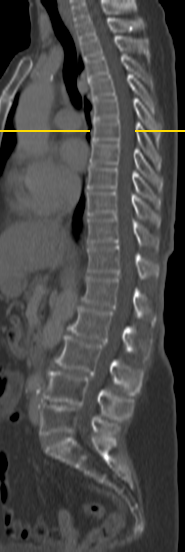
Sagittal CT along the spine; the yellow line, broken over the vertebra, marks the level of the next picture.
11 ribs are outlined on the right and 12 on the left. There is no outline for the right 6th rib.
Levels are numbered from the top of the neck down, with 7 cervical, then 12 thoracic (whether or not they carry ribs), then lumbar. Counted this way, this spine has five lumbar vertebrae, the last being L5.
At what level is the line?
The line crosses the T7 vertebral body.
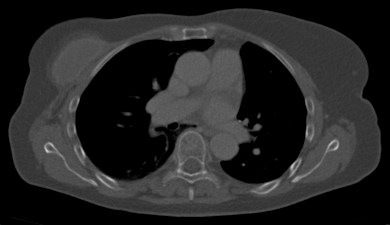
Axial CT, bone window.
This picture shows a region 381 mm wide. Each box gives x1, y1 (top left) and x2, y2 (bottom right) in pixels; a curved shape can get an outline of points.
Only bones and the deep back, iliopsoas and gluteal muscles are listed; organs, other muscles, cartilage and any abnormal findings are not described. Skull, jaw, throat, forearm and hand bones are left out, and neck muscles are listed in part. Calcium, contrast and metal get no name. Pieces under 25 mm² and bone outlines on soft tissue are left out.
The part of T6 is at x1=190 y1=187 x2=193 y2=200. T7 vertebra at outline 187,131 195,131 204,140 204,169 218,177 218,187 207,178 190,183 174,176 166,184 162,183 163,176 179,164 177,144. Left 3rd rib: x1=265 y1=45 x2=293 y2=73. The left 4th rib is at x1=305 y1=99 x2=313 y2=113. The left 5th rib is at x1=305 y1=125 x2=313 y2=141. Left 6th rib: x1=290 y1=159 x2=301 y2=176. The left 7th rib is at x1=251 y1=181 x2=278 y2=193. Right 3rd rib at x1=91 y1=45 x2=126 y2=75. Right 4th rib at x1=70 y1=97 x2=78 y2=112. The right 5th rib is at x1=74 y1=145 x2=85 y2=166 and x1=68 y1=124 x2=75 y2=136. The right 7th rib is at x1=96 y1=173 x2=121 y2=189. Sternum: x1=181 y1=28 x2=207 y2=38. The left scapula is at x1=292 y1=139 x2=338 y2=181. The right scapula is at x1=44 y1=142 x2=96 y2=184. Left deep back muscles at x1=196 y1=182 x2=226 y2=198. Right deep back muscles: x1=154 y1=181 x2=187 y2=196.